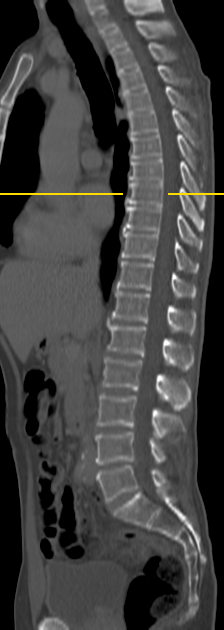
The yellow line on this side view shows where the following axial slice lies.
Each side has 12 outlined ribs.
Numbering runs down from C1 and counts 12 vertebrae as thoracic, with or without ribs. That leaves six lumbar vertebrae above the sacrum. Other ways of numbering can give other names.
The slice is at T9.
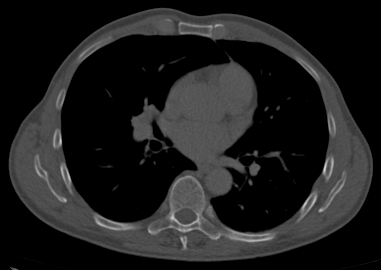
CT, axial slice, bone window.
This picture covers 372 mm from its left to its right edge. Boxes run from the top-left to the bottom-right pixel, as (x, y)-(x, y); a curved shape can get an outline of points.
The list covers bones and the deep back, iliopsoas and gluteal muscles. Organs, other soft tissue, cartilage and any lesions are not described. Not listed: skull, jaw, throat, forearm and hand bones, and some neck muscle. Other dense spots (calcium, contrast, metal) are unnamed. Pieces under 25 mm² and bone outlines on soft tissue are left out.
| Structure | Location |
|---|---|
| part of T8 | (180, 235)-(186, 248) |
| T9 vertebra | (147, 175)-(219, 239) |
| left 5th rib | (297, 58)-(319, 80) |
| left 6th rib | (327, 114)-(334, 136) |
| left 7th rib | (323, 157)-(333, 182) |
| left 8th rib | (297, 192)-(316, 222) |
| left 9th rib | (220, 229)-(274, 242) and (206, 206)-(215, 221) |
| right 5th rib | (78, 43)-(100, 62) |
| right 6th rib | (56, 90)-(65, 109) |
| right 7th rib | (53, 129)-(60, 148) |
| right 8th rib | (61, 163)-(72, 194) |
| right 9th rib | (95, 215)-(139, 230) |
| sternum | (178, 22)-(213, 36) |
| left scapula | (319, 172)-(346, 211) |
| right scapula | (34, 156)-(66, 202) |
| left deep back muscles | (189, 234)-(229, 251) |
| right deep back muscles | (140, 232)-(177, 248) |